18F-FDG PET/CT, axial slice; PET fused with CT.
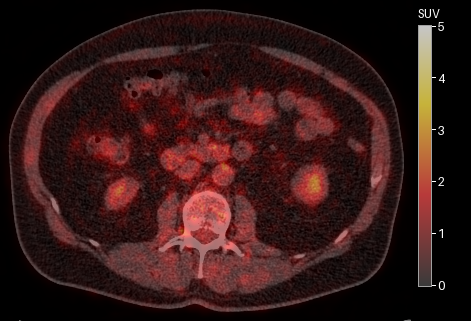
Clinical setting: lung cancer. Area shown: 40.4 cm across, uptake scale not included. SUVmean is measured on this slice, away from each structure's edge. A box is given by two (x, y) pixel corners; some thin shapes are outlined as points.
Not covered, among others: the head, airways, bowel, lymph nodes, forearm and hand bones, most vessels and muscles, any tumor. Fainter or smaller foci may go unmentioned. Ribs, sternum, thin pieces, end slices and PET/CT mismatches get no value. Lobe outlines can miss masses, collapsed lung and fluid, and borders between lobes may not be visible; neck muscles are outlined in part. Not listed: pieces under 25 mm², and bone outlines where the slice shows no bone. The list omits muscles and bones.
Abdominal level.
Left kidney (291, 164)-(329, 203): SUVmean 1.8. The right kidney is at (105, 176)-(138, 209), SUVmean 1.6. Aorta, (211, 164)-(233, 184), SUVmean 1.6. The inferior vena cava is at (177, 159)-(199, 178), SUVmean 1.2.